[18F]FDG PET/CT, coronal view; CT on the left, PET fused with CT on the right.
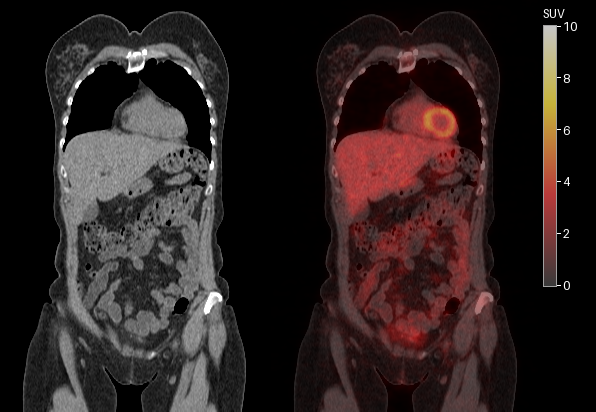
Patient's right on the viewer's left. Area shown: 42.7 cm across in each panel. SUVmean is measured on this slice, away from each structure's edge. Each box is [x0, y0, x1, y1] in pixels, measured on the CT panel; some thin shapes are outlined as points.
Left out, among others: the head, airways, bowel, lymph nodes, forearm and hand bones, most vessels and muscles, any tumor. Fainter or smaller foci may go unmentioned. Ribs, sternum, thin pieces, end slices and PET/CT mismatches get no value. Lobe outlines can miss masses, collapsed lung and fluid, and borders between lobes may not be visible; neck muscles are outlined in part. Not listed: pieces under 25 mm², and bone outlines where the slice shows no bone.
The plane lies in the front part of the trunk.
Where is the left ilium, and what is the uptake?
At [204, 290, 220, 314]; SUVmean 1.8.
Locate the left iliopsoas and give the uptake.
At [183, 303, 200, 353]; SUVmean 0.8.
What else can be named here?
Right ribs: [87, 67, 93, 74] and [75, 81, 80, 87] and [68, 97, 72, 104] and [63, 118, 67, 124] and [60, 139, 64, 147] and [61, 167, 65, 175]
Right middle lobe: [66, 94, 128, 138]; SUVmean 0.4
Left ribs: [184, 67, 190, 74] and [198, 82, 202, 89] and [207, 99, 211, 106] and [210, 118, 213, 124] and [210, 137, 213, 145] and [210, 161, 212, 169] and [205, 185, 211, 194]
Left upper lobe: [140, 60, 209, 138]; SUVmean 0.4
Myocardium: outline 162,107 176,107 181,110 187,124 187,130 181,138 163,138 158,132 155,116; peak SUV 5.7 in this picture
Stomach: [158, 152, 183, 173] and [122, 178, 151, 198]; SUVmean 1.9
Liver: [64, 131, 180, 224]; SUVmean 2.9
Left external iliac or femoral artery: [174, 339, 176, 347]
Gallbladder: [83, 200, 98, 220]; SUVmean 1.3
Right ventricle: [125, 92, 164, 138]; SUVmean 2.3
Right lower lobe: [63, 139, 68, 149]
Left lower lobe: [188, 127, 211, 160]; SUVmean 0.4
Left ventricle: [162, 110, 182, 136]; SUVmean 3.4
Right upper lobe: [74, 62, 137, 96]; SUVmean 0.4
Left gluteus minimus: [212, 305, 215, 310]
Sternum: [127, 49, 145, 72]